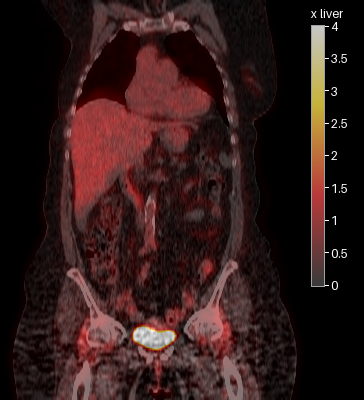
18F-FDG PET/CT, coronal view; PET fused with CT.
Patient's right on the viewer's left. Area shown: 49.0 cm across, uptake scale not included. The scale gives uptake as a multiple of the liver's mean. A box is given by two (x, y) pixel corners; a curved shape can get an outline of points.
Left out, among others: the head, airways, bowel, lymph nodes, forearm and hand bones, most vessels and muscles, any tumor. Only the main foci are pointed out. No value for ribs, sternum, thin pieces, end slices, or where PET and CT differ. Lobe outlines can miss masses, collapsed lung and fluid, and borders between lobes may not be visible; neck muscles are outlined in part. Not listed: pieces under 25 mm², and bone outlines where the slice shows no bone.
The plane lies in the middle of the trunk.
Urinary bladder, (133, 325)-(173, 343), peak above 4 times the liver's mean, the top of the scale. The liver is at (70, 97)-(179, 230), here 1.1 times the whole liver's mean. Left lower lobe: (222, 116)-(227, 121). Right lower lobe: (77, 94)-(93, 108). Right middle lobe, (83, 75)-(129, 102), mean uptake 0.4 times the liver's. Left upper lobe outline (180, 31) (190, 31) (197, 43) (213, 59) (213, 65) (216, 71) (219, 72) (222, 84) (221, 96) (226, 115) (221, 115) (221, 112) (218, 111) (216, 100) (206, 81) (202, 77) (190, 77) (189, 74) (184, 74) (182, 69) (176, 65) (174, 59) (171, 58) (165, 41) (171, 34) (179, 34): mean uptake 0.2 times the liver's. The right upper lobe is at (88, 31)-(139, 77), mean uptake 0.3 times the liver's. Pancreas: (178, 162)-(186, 168). The spleen is at (220, 153)-(230, 168). Stomach (160, 125)-(187, 152): mean uptake 0.6 times the liver's. The myocardium is at outline (182, 84) (194, 84) (195, 87) (200, 87) (201, 91) (205, 91) (208, 94) (210, 108) (202, 118) (168, 118) (165, 115) (161, 103) (167, 103) (172, 111) (179, 112) (180, 116) (194, 116) (195, 112) (202, 112) (205, 108) (204, 97) (200, 93) (196, 93) (195, 90) (184, 90) (183, 93) (177, 93) (176, 96) (171, 93) (172, 87) (181, 87). Right atrium (124, 78)-(157, 115): mean uptake 0.8 times the liver's. Left ventricle, (162, 91)-(204, 115), mean uptake 0.8 times the liver's. The right ventricle is at (157, 103)-(164, 115). Aorta, (136, 47)-(165, 96) and (144, 194)-(155, 243), mean uptake 0.8 times the liver's. Left common iliac artery: (150, 244)-(155, 249). The left iliac artery is at (183, 291)-(187, 299). The right common iliac artery is at (139, 244)-(149, 255). The right external iliac artery is at (116, 297)-(122, 299). Left external iliac vein: (184, 297)-(190, 308). Right external iliac vein: (116, 300)-(123, 311). Inferior vena cava: (128, 150)-(142, 165) and (137, 212)-(142, 227). The portal and splenic vein is at (171, 162)-(173, 165). Main pulmonary artery, (160, 62)-(177, 83), mean uptake 0.7 times the liver's. Left gluteus medius, (232, 275)-(249, 318), mean uptake 0.3 times the liver's. Right gluteus medius, (55, 287)-(73, 327), mean uptake 0.4 times the liver's. The left gluteus minimus is at (221, 281)-(237, 321), mean uptake 0.3 times the liver's. Right gluteus minimus, (71, 281)-(85, 330), mean uptake 0.4 times the liver's. Left iliopsoas outline (220, 272) (219, 283) (216, 284) (215, 290) (204, 308) (193, 308) (190, 299) (191, 291) (201, 297) and (226, 331)-(230, 340): mean uptake 0.3 times the liver's. Right iliopsoas, (89, 287)-(113, 315), mean uptake 0.4 times the liver's. The left ilium and acetabulum are at outline (226, 262) (236, 262) (236, 268) (225, 278) (218, 300) (217, 318) (204, 318) (198, 333) (195, 333) (194, 336) (186, 336) (184, 333) (185, 325) (191, 316) (195, 315) (195, 312) (198, 312) (199, 309) (205, 309) (209, 305) (222, 277), mean uptake 0.6 times the liver's. The left pubic bone is at (160, 347)-(172, 358). Right hip bone around the acetabulum outline (70, 269) (76, 269) (79, 272) (91, 299) (101, 312) (101, 315) (107, 316) (108, 319) (114, 319) (115, 322) (121, 325) (126, 334) (121, 343) (116, 343) (115, 340) (112, 340) (111, 334) (108, 333) (106, 327) (102, 327) (101, 324) (91, 324) (90, 309) (83, 296) (80, 284) (73, 280) (72, 277) (68, 277) (67, 272): mean uptake 0.6 times the liver's. Right pubic bone at (138, 347)-(152, 361). The left clavicle is at (168, 16)-(172, 24). The left femur is at (223, 356)-(242, 399) and (200, 319)-(222, 340), mean uptake 0.4 times the liver's. The right femur is at (72, 359)-(90, 399) and (86, 325)-(110, 349), mean uptake 0.5 times the liver's. The sternum is at (140, 19)-(167, 30). Right ribs at (95, 53)-(99, 58) and (86, 66)-(90, 71) and (81, 75)-(85, 83) and (77, 87)-(80, 96) and (72, 106)-(74, 115) and (67, 128)-(70, 136) and (65, 153)-(68, 158). Left ribs at (183, 22)-(186, 24) and (197, 37)-(201, 43) and (210, 53)-(214, 58) and (217, 66)-(221, 71) and (223, 81)-(226, 86) and (224, 97)-(227, 105) and (228, 116)-(231, 124) and (231, 134)-(234, 143) and (233, 159)-(235, 168).